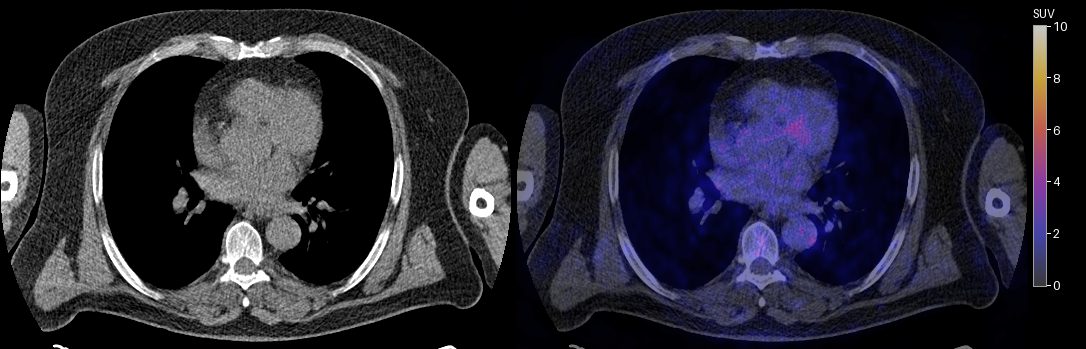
FDG PET/CT, axial view; left: CT; right: fused PET/CT.
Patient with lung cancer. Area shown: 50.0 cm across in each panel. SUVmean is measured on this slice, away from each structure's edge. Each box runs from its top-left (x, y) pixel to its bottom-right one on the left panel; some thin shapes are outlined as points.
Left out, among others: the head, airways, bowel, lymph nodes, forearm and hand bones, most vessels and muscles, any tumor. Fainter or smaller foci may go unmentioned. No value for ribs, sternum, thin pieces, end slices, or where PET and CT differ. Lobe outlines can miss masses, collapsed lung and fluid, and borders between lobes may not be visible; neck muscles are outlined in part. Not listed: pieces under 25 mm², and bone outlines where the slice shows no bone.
Thoracic level.
Structures:
- Left lower lobe: (280, 176) to (391, 283) and (294, 193) to (308, 204) and (294, 215) to (304, 227); SUVmean 0.7
- Right lower lobe: (109, 198) to (233, 288); SUVmean 0.6
- Right middle lobe: (103, 56) to (220, 218); SUVmean 0.5
- Left upper lobe: (294, 53) to (392, 197); SUVmean 0.5
- Right upper lobe: outline (172, 58) (174, 58) (166, 68) (152, 75) (150, 80) (132, 86) (135, 79) (146, 70) (158, 62) and (109, 199) to (133, 218)
- Myocardium: (261, 87) to (325, 163); SUVmean 1.6
- Left atrium: (217, 153) to (293, 203); SUVmean 1.7
- Right atrium: (189, 118) to (219, 165); SUVmean 1.5
- Left ventricle: (283, 107) to (308, 146) and (264, 133) to (287, 152); SUVmean 1.7
- Right ventricle: (218, 78) to (287, 123); SUVmean 1.4
- Aorta: (220, 127) to (263, 163) and (266, 215) to (300, 251); SUVmean 1.8
- Left deep back muscles: (251, 284) to (303, 314); SUVmean 0.5
- Right deep back muscles: (191, 284) to (239, 314); SUVmean 0.5
- Left humerus: (469, 188) to (493, 217); SUVmean 1.0
- Right humerus: (1, 171) to (17, 200); SUVmean 0.4
- Sternum: (235, 44) to (267, 58)
- Vertebrae (parts of two levels): (220, 223) to (270, 288) and (243, 298) to (248, 305); SUVmean 1.8
- Right ribs: (94, 149) to (102, 203) and outline (103, 235) (111, 239) (123, 262) (142, 285) (160, 297) (155, 299) (140, 291) (121, 274) (107, 252)
- Left ribs: outline (346, 50) (364, 62) (364, 65) (376, 75) (379, 79) (379, 88) (362, 69) (346, 60) (344, 56) (341, 57) and (391, 158) to (402, 205) and outline (385, 232) (387, 237) (384, 246) (364, 277) (345, 291) (334, 294) (335, 290) (349, 282)